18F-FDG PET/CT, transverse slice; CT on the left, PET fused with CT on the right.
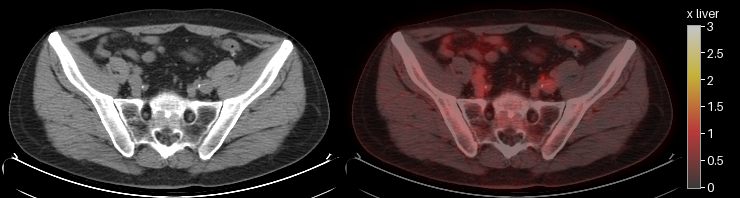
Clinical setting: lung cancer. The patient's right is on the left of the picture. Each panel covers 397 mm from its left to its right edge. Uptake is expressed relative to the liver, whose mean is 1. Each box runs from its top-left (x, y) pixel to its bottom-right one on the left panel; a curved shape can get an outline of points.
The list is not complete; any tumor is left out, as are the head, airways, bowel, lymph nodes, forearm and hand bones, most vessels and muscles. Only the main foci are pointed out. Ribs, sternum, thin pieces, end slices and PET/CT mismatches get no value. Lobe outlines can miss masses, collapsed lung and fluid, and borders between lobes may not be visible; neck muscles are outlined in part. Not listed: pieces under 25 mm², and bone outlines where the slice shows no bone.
Pelvis.
Right iliac artery: (132, 67) to (140, 74). Left iliac vein: (198, 80) to (212, 93). Right iliac vein at (128, 75) to (140, 88). Left deep back muscles (173, 151) to (195, 168): mean uptake 0.2 times the liver's. Right deep back muscles, (135, 147) to (160, 167), mean uptake 0.3 times the liver's. Left gluteus maximus (209, 128) to (285, 169): mean uptake 0.2 times the liver's. Right gluteus maximus, (45, 123) to (121, 168), mean uptake 0.2 times the liver's. The left gluteus medius is at outline (295, 65) (301, 72) (303, 93) (296, 115) (232, 137) (231, 131) (240, 119) (280, 90), mean uptake 0.2 times the liver's. The right gluteus medius is at (33, 59) to (103, 134), mean uptake 0.3 times the liver's. The left gluteus minimus is at outline (288, 58) (289, 67) (278, 88) (267, 97) (253, 103) (271, 84). The right gluteus minimus is at outline (49, 50) (54, 53) (68, 79) (85, 99) (69, 92) (59, 83) (50, 65). The left iliopsoas is at (209, 46) to (277, 97), mean uptake 0.2 times the liver's. The right iliopsoas is at (71, 48) to (129, 94), mean uptake 0.3 times the liver's. The left ilium is at outline (285, 40) (292, 47) (271, 83) (242, 110) (219, 147) (208, 158) (201, 158) (199, 148) (218, 120) (223, 102) (246, 92) (260, 78), mean uptake 0.4 times the liver's. The right ilium is at outline (54, 32) (58, 34) (85, 80) (112, 98) (113, 106) (133, 145) (130, 156) (122, 154) (115, 147) (90, 98) (66, 75) (59, 56) (49, 42) (49, 36), mean uptake 0.5 times the liver's. The sacrum is at (114, 94) to (220, 157), mean uptake 0.4 times the liver's.